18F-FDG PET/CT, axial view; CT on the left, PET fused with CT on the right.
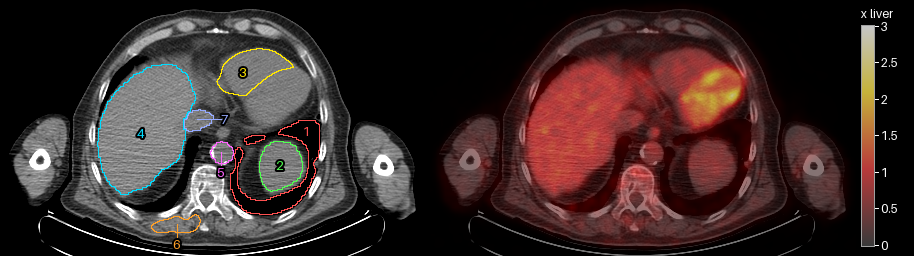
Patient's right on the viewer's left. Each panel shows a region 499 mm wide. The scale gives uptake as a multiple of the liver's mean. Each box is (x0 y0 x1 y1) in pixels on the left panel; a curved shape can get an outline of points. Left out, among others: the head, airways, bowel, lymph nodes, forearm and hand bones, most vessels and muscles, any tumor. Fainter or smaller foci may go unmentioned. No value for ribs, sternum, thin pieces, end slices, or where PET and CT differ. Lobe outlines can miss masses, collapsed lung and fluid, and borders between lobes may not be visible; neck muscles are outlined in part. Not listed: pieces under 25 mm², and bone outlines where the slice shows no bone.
Lower chest and upper abdomen.
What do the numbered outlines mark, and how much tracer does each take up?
1: left lower lobe, mean uptake 0.3 times the liver's
2: spleen, mean uptake 0.6 times the liver's
3: right ventricle, mean uptake 0.7 times the liver's
4: liver, mean uptake on this slice 1.0 times the whole liver's mean
5: aorta, mean uptake 0.7 times the liver's
6: right deep back muscles, mean uptake 0.4 times the liver's
7: inferior vena cava, mean uptake 0.7 times the liver's
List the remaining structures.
Right lower lobe: outline 193,137 199,138 199,143 196,146 191,166 188,169 185,186 173,204 163,210 145,210 134,207 138,206 140,208 143,205 159,200 173,189 182,175 184,165 186,164 187,144
Right middle lobe: outline 132,59 135,60 135,62 132,64 131,70 119,80 112,90 109,90 115,74
Myocardium: (245 68 310 127); mean uptake 1.5 times the liver's
Right atrium: (207 86 213 90)
Left ventricle: (266 76 303 108); mean uptake 1.4 times the liver's
Left deep back muscles: (209 215 254 234); mean uptake 0.3 times the liver's
Left humerus: (374 154 392 175); mean uptake 0.2 times the liver's
Right humerus: (30 149 49 169); mean uptake 0.2 times the liver's
Vertebrae (parts of two levels): (182 165 231 219) and (200 224 207 230); mean uptake 0.7 times the liver's
Right ribs: (99 82 108 101) and (89 124 94 144) and (92 163 100 183) and (115 203 135 218) and (158 207 177 217)
Left ribs: (305 59 316 77) and (320 102 326 123) and (319 144 325 160) and (309 177 319 197) and (224 196 251 218) and (274 210 295 223)